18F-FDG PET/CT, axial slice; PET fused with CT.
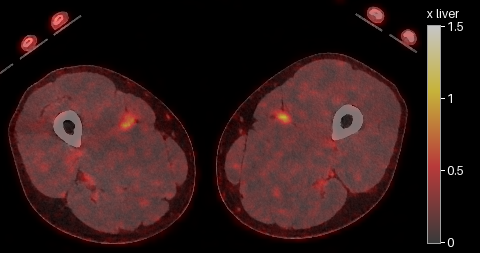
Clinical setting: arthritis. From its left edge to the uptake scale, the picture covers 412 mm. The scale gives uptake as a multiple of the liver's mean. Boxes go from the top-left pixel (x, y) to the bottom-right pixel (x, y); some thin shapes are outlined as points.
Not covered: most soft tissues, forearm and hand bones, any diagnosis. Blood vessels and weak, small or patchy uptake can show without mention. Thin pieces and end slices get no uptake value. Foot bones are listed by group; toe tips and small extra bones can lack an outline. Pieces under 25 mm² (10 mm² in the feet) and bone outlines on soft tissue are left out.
The slice passes through the thighs.
Left femur, (332, 102) to (364, 138), about 0.1 x liver. Right femur, (53, 108) to (81, 146), about 0.1 x liver.